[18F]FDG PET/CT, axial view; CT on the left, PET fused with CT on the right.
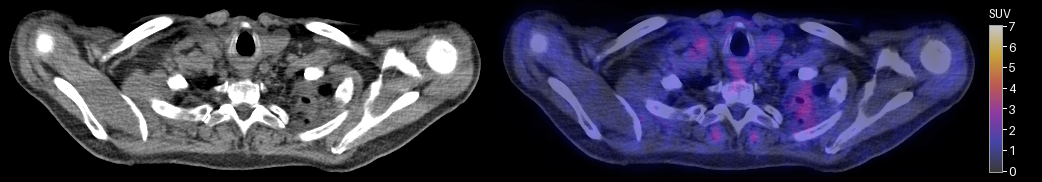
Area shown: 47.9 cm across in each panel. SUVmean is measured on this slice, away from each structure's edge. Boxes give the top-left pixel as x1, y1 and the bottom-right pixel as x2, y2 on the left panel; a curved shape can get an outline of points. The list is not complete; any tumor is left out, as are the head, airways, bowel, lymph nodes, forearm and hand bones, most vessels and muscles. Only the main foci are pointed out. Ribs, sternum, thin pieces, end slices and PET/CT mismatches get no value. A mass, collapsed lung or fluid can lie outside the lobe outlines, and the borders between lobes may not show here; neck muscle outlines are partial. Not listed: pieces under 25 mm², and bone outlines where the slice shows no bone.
Lower neck and top of the chest.
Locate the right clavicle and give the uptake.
Outline 161,17 168,17 172,21 101,59 102,53 108,54 131,32; SUVmean about 0.8.
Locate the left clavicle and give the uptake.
Outline 310,22 323,23 338,30 351,41 352,46 309,29 306,24; SUVmean about 1.0.
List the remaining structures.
Right ribs: x1=168 y1=75 x2=187 y2=90 and x1=153 y1=100 x2=212 y2=120
Vertebrae (parts of two levels): x1=228 y1=80 x2=258 y2=103 and outline 222,104 230,104 241,121 250,119 256,104 263,106 283,126 274,128 257,119 244,131 232,114 221,122 208,125 205,122 208,115 218,111; SUVmean about 1.6
Left ribs: x1=305 y1=69 x2=321 y2=79 and x1=336 y1=80 x2=352 y2=102 and x1=269 y1=106 x2=287 y2=121 and outline 342,114 346,114 332,130 313,139 302,139 301,135 305,132 324,126
Left scapula: outline 404,92 417,92 418,96 339,153 333,150 365,112 383,112 and x1=381 y1=47 x2=422 y2=78 and x1=371 y1=84 x2=379 y2=96; SUVmean about 0.9
Right deep back muscles: x1=202 y1=121 x2=238 y2=148; SUVmean about 1.6
Right humerus: x1=33 y1=29 x2=60 y2=59
Left deep back muscles: x1=248 y1=124 x2=281 y2=151; SUVmean about 1.4
Right scapula: outline 55,77 73,86 106,137 94,134 77,104 56,85 and x1=121 y1=94 x2=146 y2=138; SUVmean about 0.9
Left humerus: x1=424 y1=38 x2=458 y2=76; SUVmean about 0.6